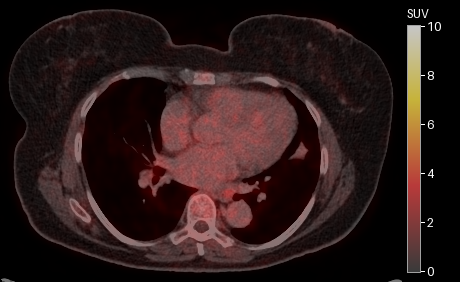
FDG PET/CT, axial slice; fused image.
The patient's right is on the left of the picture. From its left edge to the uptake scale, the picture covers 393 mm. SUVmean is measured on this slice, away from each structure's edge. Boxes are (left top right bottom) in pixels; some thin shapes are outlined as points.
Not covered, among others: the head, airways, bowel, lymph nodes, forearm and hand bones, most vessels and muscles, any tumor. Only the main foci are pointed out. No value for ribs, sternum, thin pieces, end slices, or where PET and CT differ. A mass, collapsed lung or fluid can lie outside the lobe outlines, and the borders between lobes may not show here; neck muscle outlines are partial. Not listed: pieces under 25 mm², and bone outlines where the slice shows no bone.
Chest.
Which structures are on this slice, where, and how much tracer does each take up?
The left lower lobe is at (232 150 319 242), SUVmean 0.6. The right lower lobe is at (90 177 193 239), SUVmean 0.5. Right middle lobe, (83 78 165 185), SUVmean 0.5. The left upper lobe is at outline 286,90 305,106 313,118 319,149 310,149 300,139 293,152 280,160 300,128 300,117. The myocardium is at outline 269,97 285,98 294,107 296,131 276,162 249,169 244,163 263,157 280,142 286,129 286,112 279,105 264,106 239,126 226,122 224,118 247,104, SUVmean 1.2. The left atrium is at (174 143 242 186), SUVmean 1.8. The right atrium is at (160 100 191 149), SUVmean 1.6. Left ventricle (218 106 286 162): SUVmean 1.6. Right ventricle, (189 87 268 117), SUVmean 1.3. The aorta is at (226 201 251 228) and (192 117 214 139), SUVmean 1.6. Left deep back muscles, (206 241 240 259), SUVmean 0.9. The right deep back muscles are at (161 240 196 257), SUVmean 0.8. Right scapula: (70 199 90 221). The sternum is at (193 74 214 83). The vertebrae (parts of two levels) are at (172 195 229 247) and (196 243 203 254), SUVmean 2.0. The right ribs are at (113 72 128 80) and (81 94 96 116) and (75 134 80 162) and outline 89,195 106,220 124,237 138,243 154,243 135,245 118,239 93,210. Left ribs at (263 77 280 85) and (306 101 319 126) and (320 147 326 174) and outline 312,198 310,210 293,233 276,245 249,248 262,246 279,237 298,219.